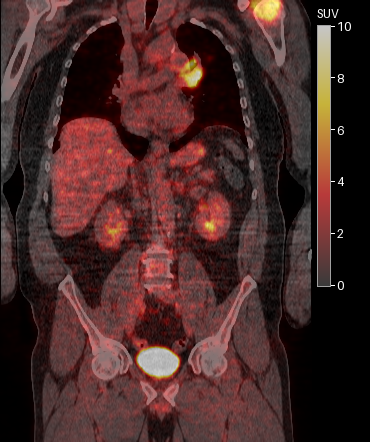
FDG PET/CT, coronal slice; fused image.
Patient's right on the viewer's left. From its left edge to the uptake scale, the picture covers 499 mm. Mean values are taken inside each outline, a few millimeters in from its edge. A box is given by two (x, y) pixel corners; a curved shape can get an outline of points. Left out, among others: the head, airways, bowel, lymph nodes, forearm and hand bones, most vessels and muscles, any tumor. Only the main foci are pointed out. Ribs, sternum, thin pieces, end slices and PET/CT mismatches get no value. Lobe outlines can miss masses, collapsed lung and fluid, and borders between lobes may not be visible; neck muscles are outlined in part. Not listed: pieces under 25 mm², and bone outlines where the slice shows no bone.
The plane lies in the middle of the trunk.
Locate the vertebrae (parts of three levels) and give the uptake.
At (147, 238)-(168, 252) and (143, 258)-(171, 276) and (144, 285)-(167, 291); SUVmean 2.8.
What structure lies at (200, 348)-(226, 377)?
Left femur, SUVmean 0.8.
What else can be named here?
Left iliac vein: (162, 288)-(175, 302) and (182, 311)-(191, 336); SUVmean 2.1, below the liver
Left lower lobe: outline (227, 103) (239, 103) (246, 145) (241, 133) (233, 126) (212, 123) (204, 124) (177, 149) (169, 151) (171, 144) (182, 139) (190, 132) (190, 125) (199, 116) (203, 116) (219, 105) (226, 105); SUVmean 0.6, well below the liver
Left gluteus minimus: (233, 305)-(249, 359); SUVmean 0.9
Right upper lobe: (63, 24)-(121, 96); SUVmean 0.5, well below the liver
Right pubic bone: (140, 380)-(156, 404); SUVmean 1.6
Left ribs: (190, 19)-(204, 27) and (213, 30)-(221, 38) and (225, 45)-(232, 53) and (232, 64)-(238, 70) and (237, 79)-(243, 87) and (240, 97)-(246, 108) and (243, 116)-(248, 126) and (247, 139)-(252, 149) and (249, 161)-(252, 169) and (252, 189)-(256, 198)
Left scapula: (238, 0)-(248, 10); SUVmean 1.7
Right lower lobe: outline (84, 110) (101, 110) (102, 112) (109, 112) (113, 116) (117, 116) (118, 126) (111, 121) (104, 119) (103, 117) (91, 117) (90, 115) (86, 115) (85, 117) (75, 117) (74, 119) (66, 121) (58, 129) (58, 132) (58, 124) (61, 116) (69, 114) (70, 112) (83, 112) and (119, 129)-(147, 160) and (52, 135)-(58, 151); SUVmean 0.7, well below the liver
Right gluteus medius: (49, 300)-(68, 360); SUVmean 1.1
Myocardium: (171, 105)-(191, 134); SUVmean 2.3, similar to the liver
Pulmonary artery: (136, 62)-(179, 89) and (171, 56)-(174, 59); SUVmean 1.7, below the liver
Left ventricle: (173, 112)-(181, 126)
Liver: (51, 118)-(132, 237); SUVmean 2.5
Right middle lobe: (61, 90)-(119, 115); SUVmean 0.7, well below the liver
Left humerus: (253, 0)-(284, 65); SUVmean 0.9 away from the focus
Portal and splenic vein: (192, 167)-(201, 173)
Inferior vena cava: (130, 169)-(140, 209) and (127, 129)-(147, 138)
Right ribs: (100, 17)-(115, 25) and (87, 26)-(95, 35) and (73, 43)-(79, 50) and (65, 60)-(71, 66) and (61, 77)-(65, 87) and (56, 96)-(62, 106) and (53, 114)-(58, 124) and (48, 139)-(52, 147) and (45, 163)-(48, 171) and (44, 191)-(47, 201)
Left iliac artery: (174, 290)-(177, 293)
Pancreas: (196, 170)-(213, 181); SUVmean 2.2, similar to the liver
Left kidney: (195, 191)-(229, 239); SUVmean 3.3, above the liver
Right iliopsoas: (77, 247)-(138, 340) and (80, 376)-(96, 405); SUVmean 1.3
Right thyroid lobe: (136, 0)-(144, 20); SUVmean 1.6, below the liver
Aorta: (150, 167)-(174, 233) and (143, 36)-(173, 63); SUVmean 2.0, below the liver
Left ilium and acetabulum: outline (246, 275) (251, 277) (255, 286) (239, 305) (234, 323) (229, 330) (229, 338) (224, 351) (213, 351) (203, 361) (203, 366) (199, 369) (199, 372) (193, 372) (188, 368) (188, 356) (193, 346) (202, 339) (218, 332) (230, 309) (235, 304) (237, 294); SUVmean 1.6
Right iliac vein: outline (140, 281) (142, 281) (143, 288) (142, 302) (133, 327) (127, 334) (124, 328) (135, 301) (136, 287); SUVmean 2.5, similar to the liver
Right humerus: outline (26, 0) (48, 0) (49, 8) (47, 12) (39, 17) (34, 26) (33, 40) (28, 55) (11, 95) (6, 100) (2, 100) (1, 90) (5, 71) (15, 50) (16, 43) (29, 20); SUVmean 0.8
Left atrium: (139, 92)-(180, 126); SUVmean 1.8, below the liver
Left iliopsoas: (178, 253)-(239, 338) and (224, 363)-(240, 402); SUVmean 1.2
Left pubic bone: (163, 382)-(177, 405); SUVmean 2.3
Right ilium and acetabulum: outline (68, 273) (72, 279) (76, 299) (83, 312) (104, 337) (117, 341) (126, 348) (132, 361) (131, 370) (120, 374) (114, 360) (106, 355) (94, 355) (88, 333) (77, 316) (73, 305) (62, 290) (58, 289) (61, 281); SUVmean 1.5
Stomach: (166, 142)-(205, 166); SUVmean 2.8; within 1 cm of its outline or inside it: peak SUV 5.8 in this picture
Left upper lobe: (177, 24)-(238, 117); SUVmean 0.5, well below the liver
Right kidney: (94, 200)-(126, 244); SUVmean 3.0, above the liver
Left adrenal gland: (174, 174)-(194, 190)
Left thyroid lobe: (154, 0)-(173, 23); SUVmean 1.6, below the liver
Left gluteus medius: (244, 294)-(265, 351); SUVmean 0.8
Urinary bladder: (138, 348)-(178, 375); peak above SUV 10, the top of the scale
Right iliac artery: (138, 318)-(140, 323)
Right gluteus minimus: (65, 302)-(82, 351); SUVmean 1.2
Spleen: (223, 140)-(243, 160)
Right femur: (91, 352)-(118, 379); SUVmean 1.1
Right scapula: (46, 0)-(71, 20); SUVmean 1.5
Right atrium: (122, 105)-(146, 132); SUVmean 1.8, below the liver
Increased uptake in or close to the left kidney lies at (199, 204)-(207, 209), (204, 215)-(220, 235) and (214, 204)-(219, 209); highest among them: peak SUV 7.7 in this picture. Increased uptake in or close to the right kidney lies at (105, 223)-(121, 244); peak SUV 6.8 in this picture.
There is a focus of increased uptake in the chest, left of the midline, next to the left upper lobe and the pulmonary artery (peak SUV 9.8 in this picture), at (172, 58)-(203, 89). Focal uptake in the left humerus, at (248, 0)-(281, 21): peak SUV 7.9 in this picture. A focus of increased uptake lies in the chest, left of the midline, next to the aorta, at (158, 64)-(160, 66); peak SUV 3.4 in this picture.